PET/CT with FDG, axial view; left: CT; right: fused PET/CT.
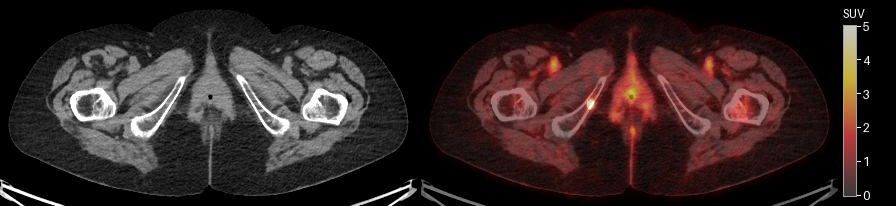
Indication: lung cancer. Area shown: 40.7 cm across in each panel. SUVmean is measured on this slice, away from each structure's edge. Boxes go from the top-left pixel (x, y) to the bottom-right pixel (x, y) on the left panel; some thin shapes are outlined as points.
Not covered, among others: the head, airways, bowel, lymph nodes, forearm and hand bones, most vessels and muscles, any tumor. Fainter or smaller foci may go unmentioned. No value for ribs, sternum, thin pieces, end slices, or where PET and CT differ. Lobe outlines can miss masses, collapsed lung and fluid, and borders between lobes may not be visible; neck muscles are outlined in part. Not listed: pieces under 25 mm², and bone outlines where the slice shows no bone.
The slice passes through the pelvis.
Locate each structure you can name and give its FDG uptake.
The left gluteus maximus is at (270, 131) to (342, 168), mean SUV 0.8. Right gluteus maximus (75, 128) to (155, 169): mean SUV 0.8. Left iliopsoas muscle: (311, 83) to (317, 89). The right iliopsoas muscle is at (103, 83) to (108, 88). Left ischiopubic ramus and ischium outline (236, 75) (246, 81) (267, 110) (288, 121) (288, 128) (282, 134) (273, 134) (264, 126): mean SUV 0.7. Right ischiopubic ramus and ischium outline (181, 77) (185, 78) (183, 84) (156, 129) (148, 137) (135, 135) (131, 121) (157, 108): mean SUV 0.9. The left femur is at (303, 88) to (347, 123), mean SUV 1.2. Right femur (70, 87) to (114, 120): mean SUV 0.8.